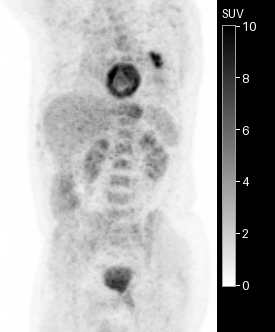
FDG PET maximum intensity projection (MIP), left anterior oblique view, rotated 35°, from the shoulders to the upper thighs; darker means more uptake.
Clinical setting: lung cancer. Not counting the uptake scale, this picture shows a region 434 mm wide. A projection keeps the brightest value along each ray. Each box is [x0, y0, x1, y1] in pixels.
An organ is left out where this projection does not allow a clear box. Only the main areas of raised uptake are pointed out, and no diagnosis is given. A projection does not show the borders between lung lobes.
| Structure | Location | Uptake |
|---|---|---|
| heart | [73, 56, 141, 108] | peak above the display maximum of SUV 10 |
| liver | [39, 92, 124, 168] | around SUV 2.9 as projected |
| spleen | [136, 101, 181, 149] | around SUV 2.5 as projected |
| left kidney | [131, 127, 173, 185] | SUV up to 6.8 here |
| right kidney | [76, 129, 113, 188] | SUV up to 6.3 here |
| bladder | [100, 266, 134, 296] | SUV up to 8.5 here |
A focus of increased uptake lies in the left lung field, in or next to the lower lobe of the left lung, at [144, 50, 164, 70]; peak above the display maximum of SUV 10. There is a focus of increased uptake over the spine (SUV up to 6.1 here), at [112, 158, 127, 168]. A focus of increased uptake lies over the spine, at [115, 142, 132, 155]; SUV up to 5.4 here. A focus of increased uptake lies in the chest, near the midline, at [113, 38, 123, 50]; SUV up to 5.1 here. A focus of increased uptake lies over the spine, at [118, 117, 132, 126]; SUV up to 4.9 here. There is a focus of increased uptake over the spine (SUV up to 4.7 here), at [123, 130, 132, 138].
Further areas of uptake project over the abdomen or pelvis at [59, 179, 71, 195] and [68, 194, 78, 209]; brightest of these: SUV up to 5.1 here.